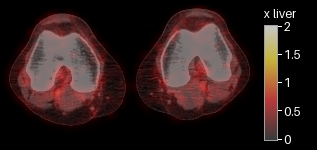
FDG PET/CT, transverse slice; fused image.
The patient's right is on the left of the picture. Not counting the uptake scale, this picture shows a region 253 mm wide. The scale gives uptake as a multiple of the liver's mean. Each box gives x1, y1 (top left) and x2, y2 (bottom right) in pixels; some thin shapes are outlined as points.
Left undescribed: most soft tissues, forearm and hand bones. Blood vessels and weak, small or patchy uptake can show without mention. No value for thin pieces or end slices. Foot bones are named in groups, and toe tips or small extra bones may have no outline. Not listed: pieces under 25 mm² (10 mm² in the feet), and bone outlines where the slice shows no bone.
Knee region.
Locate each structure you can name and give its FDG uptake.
The left femur is at x1=160 y1=23 x2=232 y2=86, mean uptake 0.1 times the liver's. Right femur, x1=26 y1=30 x2=99 y2=92, mean uptake 0.1 times the liver's.